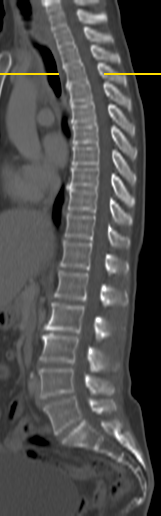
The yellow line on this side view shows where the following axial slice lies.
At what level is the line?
The line runs through the body of T4.
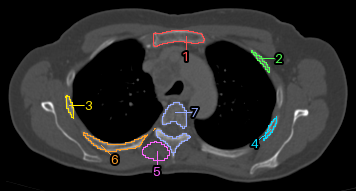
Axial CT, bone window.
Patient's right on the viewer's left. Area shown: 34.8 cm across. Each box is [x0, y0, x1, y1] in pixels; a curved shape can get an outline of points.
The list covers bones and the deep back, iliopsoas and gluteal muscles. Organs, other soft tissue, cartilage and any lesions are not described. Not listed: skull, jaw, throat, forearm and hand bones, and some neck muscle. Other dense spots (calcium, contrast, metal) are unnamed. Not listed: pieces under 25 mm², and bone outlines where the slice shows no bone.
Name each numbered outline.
1: sternum
2: left 2nd rib
3: right 4th rib
4: left 4th rib
5: right deep back muscles
6: right 5th rib
7: T4 vertebra
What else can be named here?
Left 3rd rib: [277, 87, 281, 108]
Left 5th rib: [200, 142, 246, 157]
Right 2nd rib: [90, 39, 112, 58]
Right 3rd rib: [66, 72, 73, 86]
Left scapula: outline 296,109 306,109 308,113 295,121 292,136 278,154 277,164 272,167 257,168 251,172 254,164 271,157 287,139
Right scapula: outline 44,101 50,101 53,104 61,128 85,152 97,156 98,160 83,158 79,146 59,129 53,114 43,109 41,103
Left deep back muscles: [177, 144, 202, 161]